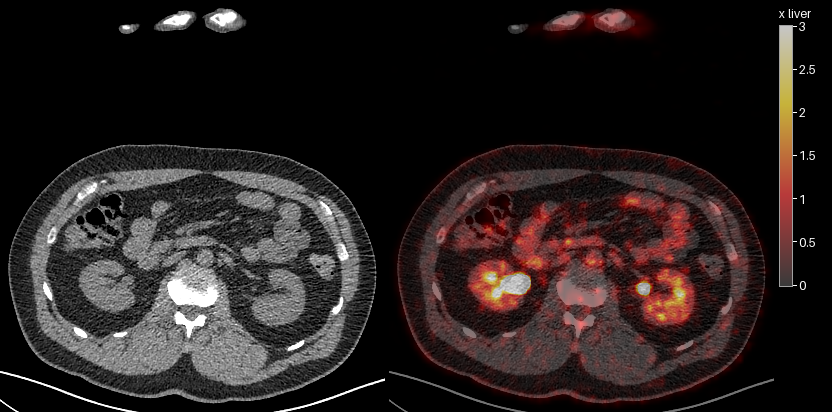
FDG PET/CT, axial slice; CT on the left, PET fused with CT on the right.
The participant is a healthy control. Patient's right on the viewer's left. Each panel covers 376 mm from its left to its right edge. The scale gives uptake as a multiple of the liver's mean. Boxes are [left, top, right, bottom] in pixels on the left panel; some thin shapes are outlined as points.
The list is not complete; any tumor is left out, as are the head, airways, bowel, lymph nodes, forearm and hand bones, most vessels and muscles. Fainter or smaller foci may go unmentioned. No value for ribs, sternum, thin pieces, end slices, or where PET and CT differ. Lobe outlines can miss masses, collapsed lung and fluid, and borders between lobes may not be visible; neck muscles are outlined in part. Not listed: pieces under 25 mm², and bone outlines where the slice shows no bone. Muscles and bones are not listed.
Abdomen.
| Structure | Location | Uptake |
|---|---|---|
| left kidney | [252, 270, 305, 325] | about 1.4 x liver |
| right kidney | [79, 260, 135, 312] | about 1.5 x liver |
| pancreas | [152, 237, 173, 250] | - |
| aorta | [195, 248, 213, 267] | about 0.9 x liver |
| IVC | [163, 253, 181, 266] | - |
On PET there is increased uptake at [247, 282, 261, 294] and [285, 288, 295, 300], in or next to the left kidney (brightest of these: peak above the display maximum of 3 x liver). Increased uptake in or close to the right kidney lies at [95, 273, 107, 282] and [102, 273, 141, 298]; brightest of these: peak above the display maximum of 3 x liver.